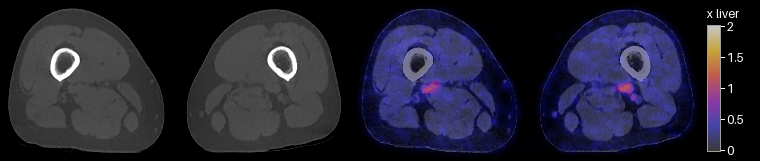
18F-FDG PET/CT, axial view (bone window); CT on the left, PET fused with CT on the right.
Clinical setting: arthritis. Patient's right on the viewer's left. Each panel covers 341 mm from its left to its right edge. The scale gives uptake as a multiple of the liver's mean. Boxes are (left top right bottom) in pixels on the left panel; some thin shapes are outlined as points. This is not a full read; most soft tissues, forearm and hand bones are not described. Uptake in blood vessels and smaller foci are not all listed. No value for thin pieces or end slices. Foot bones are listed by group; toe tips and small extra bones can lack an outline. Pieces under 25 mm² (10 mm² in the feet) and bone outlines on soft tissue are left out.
Thigh level.
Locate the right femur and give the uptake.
At (50 47 80 80); mean uptake 0.1 times the liver's.
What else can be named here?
Left femur: (267 44 298 80); mean uptake 0.1 times the liver's